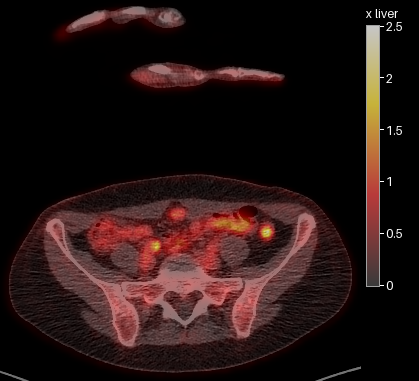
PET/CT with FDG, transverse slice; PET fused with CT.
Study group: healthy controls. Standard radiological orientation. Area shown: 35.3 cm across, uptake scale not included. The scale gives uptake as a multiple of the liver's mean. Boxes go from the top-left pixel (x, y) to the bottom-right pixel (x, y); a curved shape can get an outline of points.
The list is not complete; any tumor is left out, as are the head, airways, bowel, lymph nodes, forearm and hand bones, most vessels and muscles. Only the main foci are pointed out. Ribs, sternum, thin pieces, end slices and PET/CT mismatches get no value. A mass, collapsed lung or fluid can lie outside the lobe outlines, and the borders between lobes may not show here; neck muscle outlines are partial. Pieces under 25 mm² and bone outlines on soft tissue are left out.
Pelvic level.
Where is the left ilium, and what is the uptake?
Outline (302, 212) (312, 215) (315, 222) (307, 241) (267, 280) (256, 298) (249, 334) (246, 338) (237, 338) (231, 314) (234, 303) (244, 291) (245, 280) (267, 274) (284, 259) (296, 239) (297, 217); mean uptake 0.6 times the liver's.
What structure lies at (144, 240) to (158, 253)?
Right iliac artery.
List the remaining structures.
Left iliac artery: (208, 240) to (218, 250)
Left deep back muscles: (190, 315) to (227, 342); mean uptake 0.2 times the liver's
Left iliacus: outline (293, 229) (295, 231) (292, 244) (280, 261) (255, 276) (244, 273) (248, 266) (258, 265) (270, 257) (287, 241)
Left gluteus medius: outline (310, 237) (315, 238) (315, 247) (309, 267) (300, 281) (278, 301) (262, 308) (259, 303) (268, 283); mean uptake 0.2 times the liver's
Right gluteus medius: outline (47, 240) (104, 295) (109, 314) (94, 310) (57, 281) (45, 256); mean uptake 0.2 times the liver's
Sacrum: (122, 266) to (243, 327); mean uptake 0.5 times the liver's
Right iliac vein: (140, 254) to (155, 270)
Left psoas: (217, 235) to (247, 264); mean uptake 0.3 times the liver's
Right ilium: outline (54, 217) (62, 222) (64, 239) (73, 256) (100, 280) (119, 283) (124, 299) (135, 308) (138, 334) (130, 347) (117, 338) (107, 295) (68, 259) (47, 230) (47, 223); mean uptake 0.5 times the liver's
Right deep back muscles: (142, 320) to (179, 344); mean uptake 0.2 times the liver's
Right gluteus maximus: (77, 308) to (112, 334); mean uptake 0.2 times the liver's
Left iliac vein: (196, 251) to (221, 268); mean uptake 0.8 times the liver's
Left gluteus maximus: (259, 305) to (280, 322)
Right iliopsoas: (70, 243) to (139, 281); mean uptake 0.2 times the liver's